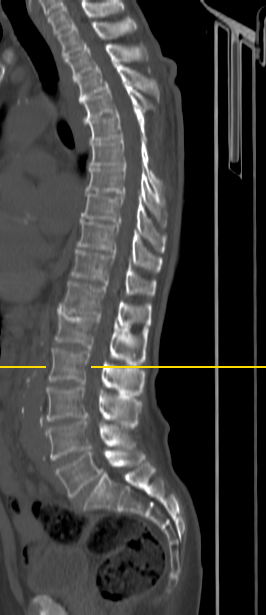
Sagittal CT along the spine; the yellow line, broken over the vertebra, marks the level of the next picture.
The line runs through the body of L2.
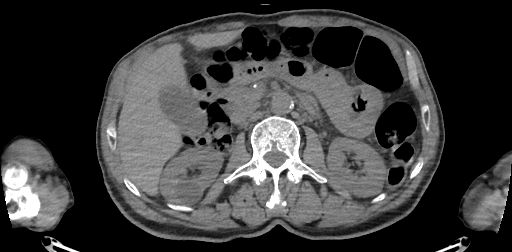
Axial CT, soft-tissue window.
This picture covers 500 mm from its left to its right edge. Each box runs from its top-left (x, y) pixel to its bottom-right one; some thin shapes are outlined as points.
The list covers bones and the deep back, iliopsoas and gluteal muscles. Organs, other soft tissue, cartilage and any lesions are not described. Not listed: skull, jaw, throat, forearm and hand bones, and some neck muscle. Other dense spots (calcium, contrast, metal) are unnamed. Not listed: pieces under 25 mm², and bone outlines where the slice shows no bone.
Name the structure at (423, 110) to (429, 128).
Left 10th rib.
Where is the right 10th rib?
At (107, 130) to (114, 148).
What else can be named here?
Right deep back muscles: (197, 182) to (268, 225)
Right psoas: (230, 136) to (247, 165)
Left psoas: (304, 130) to (323, 166)
Left deep back muscles: (285, 181) to (354, 224)
L2 vertebra: outline (272, 116) (287, 119) (295, 125) (299, 135) (299, 159) (325, 181) (320, 182) (305, 173) (297, 181) (288, 168) (279, 172) (276, 186) (273, 174) (265, 168) (259, 172) (257, 183) (247, 174) (227, 183) (224, 181) (251, 160) (254, 153) (252, 131) (258, 123)
Right 11th rib: (125, 180) to (138, 195)
Left 12th rib: (373, 195) to (383, 201)
Right 12th rib: (170, 206) to (191, 210)
Left 11th rib: (411, 162) to (422, 177)
Part of L1: (266, 198) to (273, 207) and (260, 171) to (265, 180)